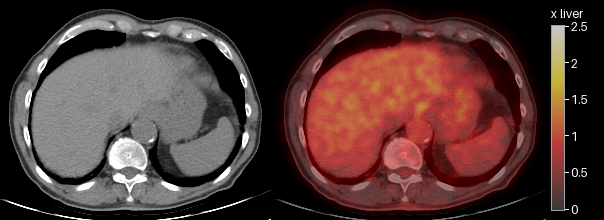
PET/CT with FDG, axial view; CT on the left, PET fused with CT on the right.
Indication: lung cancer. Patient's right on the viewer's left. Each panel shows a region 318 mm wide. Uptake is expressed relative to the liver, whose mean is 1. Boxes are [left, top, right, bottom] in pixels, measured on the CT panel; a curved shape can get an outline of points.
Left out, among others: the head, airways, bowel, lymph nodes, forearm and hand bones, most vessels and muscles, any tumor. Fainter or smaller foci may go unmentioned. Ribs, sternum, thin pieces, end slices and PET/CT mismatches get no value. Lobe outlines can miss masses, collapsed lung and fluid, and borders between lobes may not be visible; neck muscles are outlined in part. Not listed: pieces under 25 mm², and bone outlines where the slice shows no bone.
Lower chest and upper abdomen.
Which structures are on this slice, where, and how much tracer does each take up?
Outlined structures:
- Liver: [32, 47, 177, 175]; here 1.0 times the whole liver's mean
- Left lower lobe: outline 239,138 241,140 238,151 229,165 214,178 195,185 178,185 164,179 150,158 150,150 154,147 158,165 169,175 204,176 216,171 227,161 and [239, 116, 245, 124]
- Right lower lobe: outline 103,159 103,165 97,174 81,183 61,183 53,176 65,177 66,179 79,179 80,177 88,176 100,165 and [37, 66, 53, 87]
- Right middle lobe: outline 94,30 124,34 124,39 109,46 94,46 73,53 57,65 46,65 68,40; mean uptake 0.2 times the liver's
- Left upper lobe: outline 201,40 211,43 235,68 243,88 245,115 239,115 230,93 222,87 213,66 196,44; mean uptake 0.2 times the liver's
- Spleen: [169, 117, 231, 171]; mean uptake 0.8 times the liver's
- Stomach: [158, 80, 206, 140]; mean uptake 0.9 times the liver's
- Aorta: [131, 120, 157, 143]; mean uptake 0.9 times the liver's
- Left deep back muscles: [134, 184, 175, 202]; mean uptake 0.3 times the liver's
- Right deep back muscles: [79, 184, 125, 201]; mean uptake 0.4 times the liver's
- Vertebra: [110, 139, 146, 169] and [113, 175, 145, 191]; mean uptake 0.7 times the liver's
- Right ribs: [60, 33, 70, 43] and [37, 59, 46, 73] and [26, 91, 30, 107] and [24, 127, 29, 145] and [36, 166, 50, 182] and [76, 182, 94, 190]
- Left ribs: [222, 48, 231, 58] and [240, 74, 246, 87] and [245, 104, 250, 116] and [242, 132, 247, 147] and [215, 167, 230, 182] and [160, 181, 179, 190]